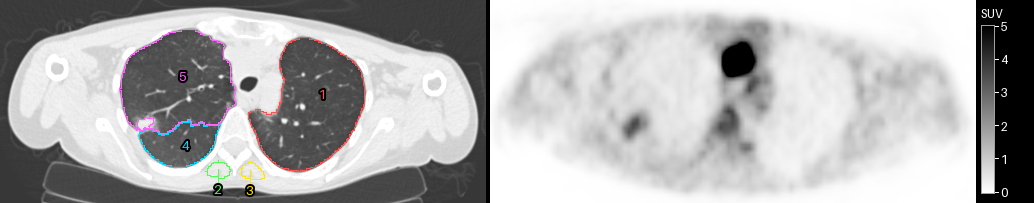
PET/CT with FDG, axial slice (lung window); CT on the left, PET in inverted gray scale on the right.
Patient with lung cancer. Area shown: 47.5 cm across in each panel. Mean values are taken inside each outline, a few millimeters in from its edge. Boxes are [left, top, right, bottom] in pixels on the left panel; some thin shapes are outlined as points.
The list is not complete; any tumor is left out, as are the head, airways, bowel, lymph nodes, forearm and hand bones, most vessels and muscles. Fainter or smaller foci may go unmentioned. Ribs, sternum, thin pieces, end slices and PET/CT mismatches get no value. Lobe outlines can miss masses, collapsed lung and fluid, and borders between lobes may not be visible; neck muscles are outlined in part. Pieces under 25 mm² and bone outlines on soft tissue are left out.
Thoracic level.
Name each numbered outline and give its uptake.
1: left upper lobe, SUVmean about 0.4
2: right deep back muscles, SUVmean about 0.9
3: left deep back muscles, SUVmean about 0.9
4: right lower lobe, SUVmean about 0.9
5: right upper lobe, SUVmean about 0.6
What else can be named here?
Aorta: [265, 89, 272, 101]
Left humerus: [423, 71, 445, 96]; SUVmean about 0.8
Right humerus: [46, 55, 67, 80]; SUVmean about 1.1
Left scapula: outline 384,118 392,120 391,128 377,132 352,164 327,180 327,174 339,170 359,153
Right scapula: outline 98,119 105,119 109,123 131,163 140,172 148,174 149,178 139,173 128,163 122,149 109,132 98,129 96,125
Sternum: [221, 17, 275, 39]
Vertebrae (parts of two levels): [219, 108, 249, 141] and [219, 149, 227, 155] and [239, 149, 250, 156] and [219, 152, 249, 173]; SUVmean about 3.0
Right ribs: [198, 22, 204, 30] and [151, 31, 167, 41] and [122, 48, 133, 59] and [113, 75, 120, 91] and [118, 109, 126, 131] and outline 217,141 220,145 217,153 195,173 170,175 156,170 150,164 158,163 171,169 189,168 210,154
Left ribs: [325, 40, 340, 50] and [358, 60, 366, 73] and [365, 92, 371, 110] and [350, 126, 360, 147] and outline 252,141 274,166 290,172 290,175 276,175 267,171 252,151 250,147 and outline 332,159 337,159 331,167 315,178 296,178 293,176 298,176 302,172 317,168
There is a focus of increased uptake in the chest, near the midline, next to the right upper lobe and the sternum (peak over SUV 5, where the scale ends), at [231, 41, 266, 77].